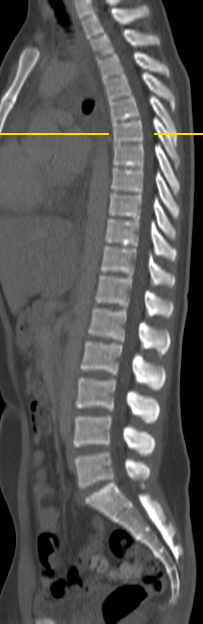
The yellow line on this side view shows where the following axial slice lies.
Level: T6.
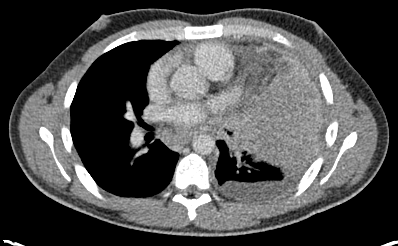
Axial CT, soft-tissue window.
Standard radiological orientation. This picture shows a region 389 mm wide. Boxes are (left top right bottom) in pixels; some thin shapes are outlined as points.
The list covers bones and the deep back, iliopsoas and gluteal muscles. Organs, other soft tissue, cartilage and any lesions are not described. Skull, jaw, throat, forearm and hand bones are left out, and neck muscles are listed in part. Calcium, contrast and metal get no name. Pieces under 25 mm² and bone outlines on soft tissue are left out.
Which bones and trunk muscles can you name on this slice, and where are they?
On this slice:
T6 vertebra: (176 155 207 187) and outline 177,195 186,199 198,199 207,195 210,200 196,206 193,210 195,215 189,217 189,208 181,201 172,200
Left 3rd rib: (274 35 288 44)
Left 4th rib: (320 75 332 103)
Left 5th rib: (326 124 336 146)
Left 6th rib: (296 159 321 195)
Right 3rd rib: (103 33 136 52)
Right 4th rib: (65 84 74 106)
Right 5th rib: (62 128 71 152)
Right 6th rib: (77 167 101 198)
Sternum: (184 25 222 39)
Left scapula: (321 133 356 183)
Right scapula: (40 127 69 179)
Left deep back muscles: (197 205 238 224)
Right deep back muscles: (148 204 187 223)